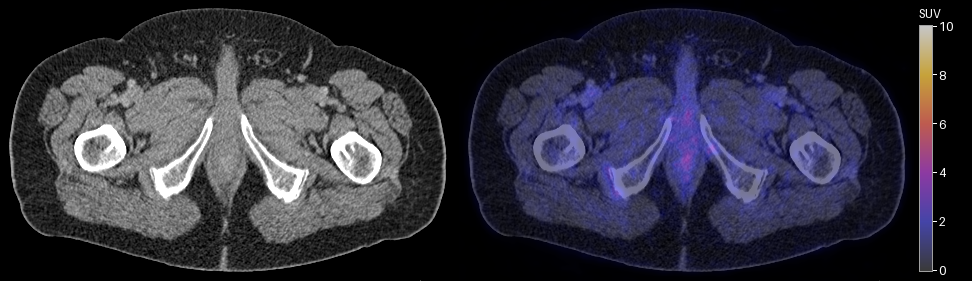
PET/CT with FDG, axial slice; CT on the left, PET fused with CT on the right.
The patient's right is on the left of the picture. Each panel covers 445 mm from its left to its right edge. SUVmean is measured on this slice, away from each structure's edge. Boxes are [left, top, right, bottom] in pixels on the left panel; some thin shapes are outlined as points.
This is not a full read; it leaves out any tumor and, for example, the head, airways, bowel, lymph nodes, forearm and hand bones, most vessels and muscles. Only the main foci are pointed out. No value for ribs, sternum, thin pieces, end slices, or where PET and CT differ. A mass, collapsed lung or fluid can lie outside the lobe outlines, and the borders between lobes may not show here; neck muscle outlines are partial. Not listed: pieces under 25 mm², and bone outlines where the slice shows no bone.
Pelvis.
[{"structure": "left gluteus maximus", "location": "[253, 187, 391, 240]", "uptake": "SUVmean about 0.8"}, {"structure": "right gluteus maximus", "location": "[62, 178, 197, 235]", "uptake": "SUVmean about 0.8"}, {"structure": "left iliopsoas", "location": "[335, 115, 352, 134]", "uptake": "SUVmean about 0.9"}, {"structure": "right iliopsoas", "location": "[108, 116, 117, 124]"}, {"structure": "left inferior pubic (ischiopubic) ramus and ischium", "location": "outline 241,115 270,155 289,167 308,171 300,192 291,201 284,201 270,191 264,170 242,134", "uptake": "SUVmean about 1.1"}, {"structure": "right inferior pubic (ischiopubic) ramus and ischium", "location": "outline 209,118 211,132 192,167 188,183 177,194 162,197 150,170 166,167 181,158 198,140", "uptake": "SUVmean about 1.1"}, {"structure": "left femur", "location": "[331, 131, 381, 183]", "uptake": "SUVmean about 1.0"}, {"structure": "right femur", "location": "[74, 124, 126, 171]", "uptake": "SUVmean about 1.1"}]